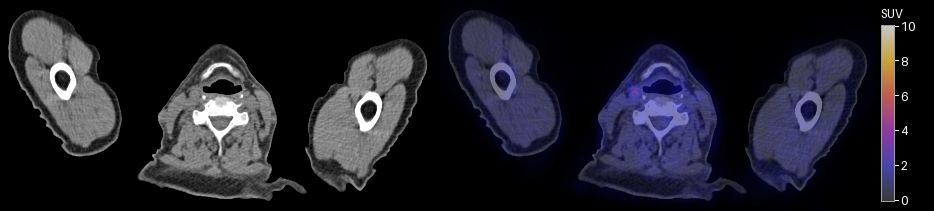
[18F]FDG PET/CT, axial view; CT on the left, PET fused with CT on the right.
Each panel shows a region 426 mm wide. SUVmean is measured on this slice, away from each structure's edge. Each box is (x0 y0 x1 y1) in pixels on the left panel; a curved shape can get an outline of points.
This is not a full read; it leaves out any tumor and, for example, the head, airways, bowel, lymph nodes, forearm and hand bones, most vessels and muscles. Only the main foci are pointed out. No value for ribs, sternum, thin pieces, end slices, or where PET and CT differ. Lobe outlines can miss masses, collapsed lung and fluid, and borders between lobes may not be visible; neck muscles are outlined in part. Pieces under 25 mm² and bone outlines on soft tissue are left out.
Middle of the neck.
Left humerus, (355 92 381 131), SUVmean 0.9. The right humerus is at (50 62 75 100), SUVmean 0.8. Cervical vertebra, outline 208,101 213,101 217,107 240,104 236,112 246,112 247,122 228,129 219,142 206,123 194,123 194,110 203,112, SUVmean 1.4.